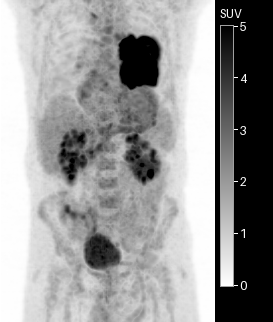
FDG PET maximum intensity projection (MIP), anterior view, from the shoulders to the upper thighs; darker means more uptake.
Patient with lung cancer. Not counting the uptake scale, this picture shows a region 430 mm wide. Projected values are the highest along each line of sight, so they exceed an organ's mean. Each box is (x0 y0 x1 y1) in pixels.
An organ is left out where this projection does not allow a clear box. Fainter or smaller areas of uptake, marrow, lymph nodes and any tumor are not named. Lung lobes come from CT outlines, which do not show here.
The heart is at (78 63 161 130), peak SUV 3.7 in this picture. Right kidney (53 130 89 193): peak above SUV 5, the top of the scale. The left kidney is at (121 131 160 186), peak above SUV 5, the top of the scale. The urinary bladder is at (82 234 122 276), peak above SUV 5, the top of the scale.
An area of increased uptake lies in the chest, left of the midline, covering (117 32 161 90); peak above SUV 5, the top of the scale. There is a focus of increased uptake in the right lung field, in or next to the right upper lobe (peak SUV 3.5 in this picture), at (90 11 98 19).